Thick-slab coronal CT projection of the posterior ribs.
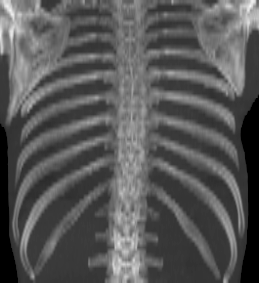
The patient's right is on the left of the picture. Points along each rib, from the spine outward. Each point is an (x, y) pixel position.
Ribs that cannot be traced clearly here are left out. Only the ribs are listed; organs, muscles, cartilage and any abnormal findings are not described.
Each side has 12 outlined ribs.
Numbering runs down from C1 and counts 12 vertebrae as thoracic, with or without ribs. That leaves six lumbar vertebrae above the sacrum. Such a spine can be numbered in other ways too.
Left 2nd rib: (198, 9)
Right 3rd rib: (97, 5) (77, 6)
Left 3rd rib: (155, 2)
Right 4th rib: (99, 20) (79, 22)
Left 4th rib: (157, 16) (178, 16)
Right 5th rib: (100, 37) (79, 41)
Left 5th rib: (158, 32) (179, 32)
Right 6th rib: (101, 54) (80, 57) (59, 65)
Left 6th rib: (160, 51) (180, 53) (201, 55)
Right 7th rib: (102, 74) (81, 78) (60, 85)
Left 7th rib: (159, 74) (181, 74) (202, 79)
Right 8th rib: (102, 96) (82, 99) (61, 107)
Left 8th rib: (161, 93) (182, 97) (202, 104)
Right 9th rib: (102, 118) (81, 124) (60, 134)
Left 9th rib: (161, 118) (181, 125) (202, 133)
Right 10th rib: (102, 140) (81, 146) (60, 158)
Left 10th rib: (160, 141) (181, 151) (201, 159)
Right 11th rib: (100, 162) (80, 173) (58, 188)
Left 11th rib: (159, 164) (180, 175) (199, 189)
Right 12th rib: (100, 191) (77, 210) (55, 236)
Left 12th rib: (158, 193) (177, 211) (197, 237)